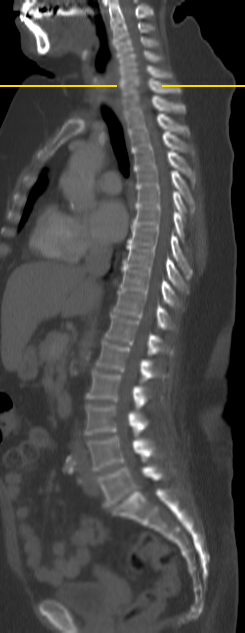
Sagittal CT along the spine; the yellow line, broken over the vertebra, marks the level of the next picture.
The line runs through the body of C7.
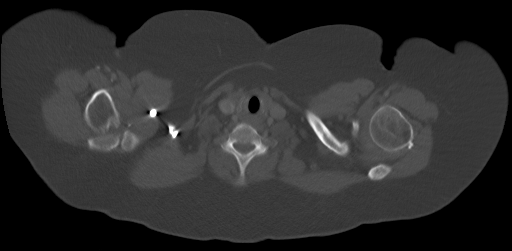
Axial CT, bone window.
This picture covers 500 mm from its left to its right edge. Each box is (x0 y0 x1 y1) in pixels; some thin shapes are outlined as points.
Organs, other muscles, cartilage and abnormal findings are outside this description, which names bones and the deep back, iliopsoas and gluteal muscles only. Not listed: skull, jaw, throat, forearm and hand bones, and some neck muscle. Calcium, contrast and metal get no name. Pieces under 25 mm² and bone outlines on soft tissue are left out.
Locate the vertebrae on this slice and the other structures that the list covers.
| Structure | Location |
|---|---|
| C7 vertebra | outline 240,124 250,125 261,138 276,141 274,146 248,161 242,177 237,158 215,143 218,138 227,141 232,130 |
| left clavicle | outline 307,110 314,113 339,141 350,144 348,154 338,154 322,142 306,117 |
| right clavicle | (120 131 141 149) |
| left humerus | (369 105 413 152) |
| right humerus | (85 88 120 134) |
| left scapula | (368 163 391 179) and (352 122 358 136) |
| right scapula | (88 130 120 150) |
| left deep back muscles (part) | (248 156 273 180) |
| right deep back muscles (part) | (209 151 236 175) |